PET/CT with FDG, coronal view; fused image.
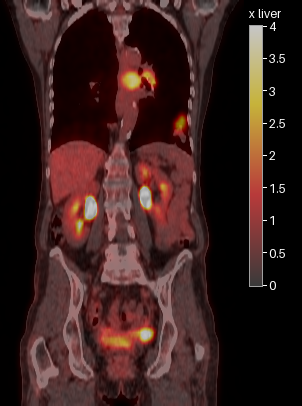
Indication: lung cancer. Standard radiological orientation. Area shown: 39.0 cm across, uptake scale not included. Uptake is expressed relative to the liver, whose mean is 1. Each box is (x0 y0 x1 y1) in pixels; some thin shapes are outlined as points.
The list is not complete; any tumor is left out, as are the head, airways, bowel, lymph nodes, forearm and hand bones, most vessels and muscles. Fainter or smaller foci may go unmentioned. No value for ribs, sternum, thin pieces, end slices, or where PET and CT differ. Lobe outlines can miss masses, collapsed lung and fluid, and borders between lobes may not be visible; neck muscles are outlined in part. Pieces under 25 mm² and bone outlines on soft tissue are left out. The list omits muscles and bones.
The plane lies in the middle of the trunk.
Anatomy and uptake:
Right adrenal gland: (98 156 102 168)
Left kidney: (135 162 171 218); mean uptake 1.4 times the liver's
Right kidney: (63 181 99 246); mean uptake 1.2 times the liver's
Liver: (51 141 102 202); mean uptake on this slice 1.1 times the whole liver's mean
Left lower lobe: (130 78 190 152); mean uptake 0.3 times the liver's
Right lower lobe: (51 59 117 149); mean uptake 0.3 times the liver's
Left upper lobe: (125 9 190 86); mean uptake 0.2 times the liver's
Right upper lobe: (54 9 116 74); mean uptake 0.2 times the liver's
Spleen: (150 141 191 177); mean uptake 0.7 times the liver's
Stomach: (140 147 154 155)
Aorta: (119 106 137 140) and (127 50 140 65); mean uptake 0.7 times the liver's
Pulmonary artery: (144 66 154 83)
Increased uptake in or close to the left kidney lies at (139 184 151 208), (144 169 147 174) and (160 184 165 190); brightest of these: peak above 4 times the liver's mean, the top of the scale. Increased uptake in or close to the right kidney lies at (73 203 78 211) and (75 197 96 233); highest among them: peak above 4 times the liver's mean, the top of the scale.
Increased uptake in the chest, left of the midline, next to the pulmonary artery covers (120 72 155 90) (peak uptake 3.5 times the liver's mean). There is a focus of increased uptake in the left lung field, in or next to the left lower lobe (peak uptake 3.0 times the liver's mean), at (174 116 186 130).
Further areas of uptake in the abdomen or pelvis: (104 337 129 346) and (135 328 153 343); brightest of these: peak above 4 times the liver's mean, the top of the scale.